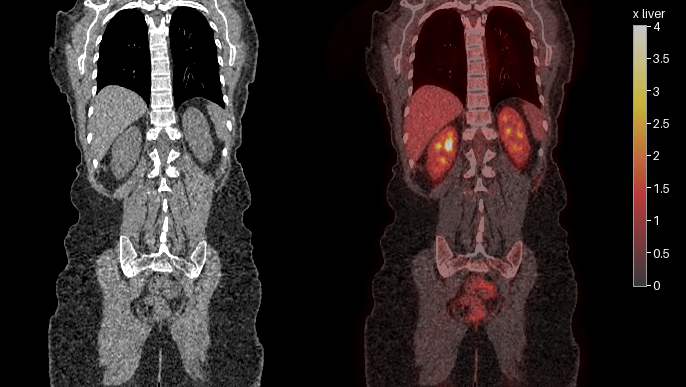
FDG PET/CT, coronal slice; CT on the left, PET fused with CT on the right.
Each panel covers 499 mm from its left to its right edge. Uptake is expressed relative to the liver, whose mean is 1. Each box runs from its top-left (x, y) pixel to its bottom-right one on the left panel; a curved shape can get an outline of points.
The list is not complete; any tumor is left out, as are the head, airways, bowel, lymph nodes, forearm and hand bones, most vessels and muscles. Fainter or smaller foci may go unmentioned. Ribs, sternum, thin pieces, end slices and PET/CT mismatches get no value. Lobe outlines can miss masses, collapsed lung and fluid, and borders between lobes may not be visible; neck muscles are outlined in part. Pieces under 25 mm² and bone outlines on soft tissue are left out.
The plane lies in the back part of the trunk.
Anatomy and uptake:
Left kidney: (182, 108) to (212, 162); mean uptake 1.4 times the liver's
Right kidney: (110, 128) to (140, 179); mean uptake 1.9 times the liver's
Liver: (91, 86) to (145, 160); here 1.0 times the whole liver's mean
Left lower lobe: (169, 9) to (223, 109); mean uptake 0.3 times the liver's
Right lower lobe: (96, 15) to (150, 105); mean uptake 0.3 times the liver's
Left upper lobe: (186, 9) to (209, 27)
Right upper lobe: (103, 10) to (139, 37); mean uptake 0.3 times the liver's
Spleen: (207, 106) to (228, 141); mean uptake 0.8 times the liver's
Left deep back muscles: (169, 172) to (206, 254) and (161, 0) to (168, 2); mean uptake 0.2 times the liver's
Right deep back muscles: (121, 180) to (162, 251) and (143, 0) to (153, 3); mean uptake 0.2 times the liver's
Left gluteus maximus: (172, 249) to (219, 374); mean uptake 0.2 times the liver's
Right gluteus maximus: (97, 248) to (146, 382); mean uptake 0.2 times the liver's
Left ilium: (191, 240) to (205, 278); mean uptake 0.6 times the liver's
Right ilium: (120, 235) to (135, 278); mean uptake 0.5 times the liver's
Sacrum: outline (162, 243) (168, 249) (169, 254) (182, 258) (193, 265) (192, 278) (185, 275) (179, 267) (176, 267) (165, 251) (155, 257) (154, 261) (168, 262) (171, 268) (170, 272) (168, 270) (153, 270) (151, 267) (145, 267) (133, 275) (131, 262) (139, 259) (141, 255) (154, 254); mean uptake 0.5 times the liver's
Left scapula: outline (214, 0) (216, 0) (217, 8) (223, 13) (226, 22) (228, 40) (234, 45) (234, 59) (231, 65) (229, 63) (230, 48) (225, 37) (225, 22) (216, 8)
Right scapula: outline (87, 0) (97, 6) (107, 0) (108, 2) (105, 8) (98, 12) (96, 20) (89, 29) (83, 69) (80, 72) (78, 59) (84, 50) (88, 28) (96, 17) (95, 10) (85, 5)
Vertebrae (parts of 15 levels): (154, 0) to (159, 2) and (138, 0) to (154, 9) and (158, 0) to (174, 9) and (149, 18) to (165, 31) and (150, 32) to (165, 46) and (150, 47) to (168, 61) and (151, 62) to (168, 75) and (151, 76) to (170, 90) and (151, 92) to (172, 107) and (150, 110) to (174, 125) and (150, 128) to (161, 138) and (165, 128) to (176, 140) and (150, 150) to (158, 163) and (168, 150) to (178, 160) and (155, 166) to (157, 175) and (166, 167) to (170, 176) and (171, 167) to (178, 176) and (148, 170) to (154, 176) and (157, 179) to (170, 191) and (163, 199) to (167, 210) and (162, 217) to (167, 231) and (159, 232) to (165, 241); mean uptake 0.7 times the liver's
Right ribs: (122, 1) to (139, 8) and (102, 12) to (114, 25) and (144, 15) to (148, 24) and (96, 37) to (100, 43) and (93, 53) to (97, 62) and (93, 70) to (95, 78) and (92, 86) to (95, 96) and (88, 107) to (92, 116) and (147, 132) to (150, 140) and (87, 133) to (90, 143) and (93, 160) to (96, 168)
Left ribs: outline (178, 0) (191, 1) (192, 3) (199, 4) (200, 6) (203, 6) (207, 12) (203, 9) (197, 8) (196, 6) (174, 5) (175, 1) and (165, 15) to (170, 22) and (210, 22) to (217, 31) and (165, 26) to (167, 34) and (216, 40) to (220, 49) and (218, 57) to (222, 65) and (220, 76) to (223, 85) and (223, 95) to (227, 105) and (227, 122) to (231, 129) and (177, 132) to (179, 137) and (223, 148) to (226, 156)
On PET there is increased uptake at (187, 117) to (189, 119), (190, 128) to (193, 134) and (200, 132) to (204, 137), in or next to the left kidney (highest among them: peak uptake 2.9 times the liver's mean). On PET there is increased uptake at (119, 142) to (125, 149), (124, 158) to (128, 162) and (128, 132) to (136, 151), in or next to the right kidney (brightest of these: peak over 4 x liver, where the scale ends).